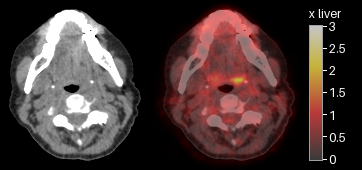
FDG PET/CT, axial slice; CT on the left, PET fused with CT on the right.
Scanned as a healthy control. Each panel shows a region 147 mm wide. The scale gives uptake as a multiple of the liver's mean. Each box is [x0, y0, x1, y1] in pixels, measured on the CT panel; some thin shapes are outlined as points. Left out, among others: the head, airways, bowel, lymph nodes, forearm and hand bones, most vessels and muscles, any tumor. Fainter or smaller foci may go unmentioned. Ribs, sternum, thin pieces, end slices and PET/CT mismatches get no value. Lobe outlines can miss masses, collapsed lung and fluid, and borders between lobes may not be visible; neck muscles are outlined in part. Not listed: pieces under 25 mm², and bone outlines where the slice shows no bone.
Level of the upper cervical spine.
On this slice:
Cervical vertebrae (parts of two levels): [67, 94, 83, 110] and [83, 102, 89, 112] and [89, 111, 106, 122] and [53, 116, 65, 124] and [58, 119, 72, 129] and [89, 119, 100, 124]
Focal uptake at the level of the upper neck, near the midline, in front of the spine, at [77, 77, 89, 84]: peak uptake 2.2 times the liver's mean.